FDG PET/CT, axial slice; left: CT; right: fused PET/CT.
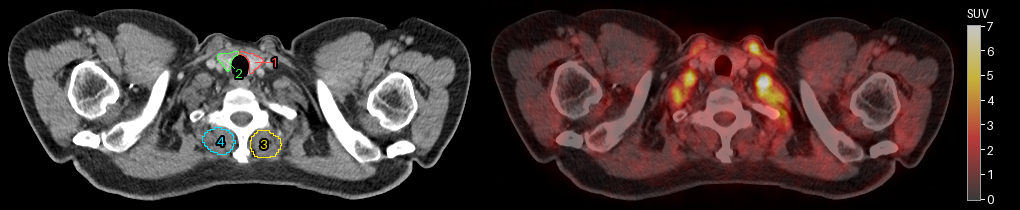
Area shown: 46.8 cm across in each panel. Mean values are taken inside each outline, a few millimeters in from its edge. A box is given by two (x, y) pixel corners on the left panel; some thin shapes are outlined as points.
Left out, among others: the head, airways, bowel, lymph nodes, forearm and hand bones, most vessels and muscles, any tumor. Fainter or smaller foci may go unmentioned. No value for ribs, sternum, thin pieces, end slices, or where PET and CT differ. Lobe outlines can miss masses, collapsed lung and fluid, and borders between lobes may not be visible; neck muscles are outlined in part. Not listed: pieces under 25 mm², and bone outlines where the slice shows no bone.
The slice passes through the thoracic inlet.
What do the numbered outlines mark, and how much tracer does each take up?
1: left thyroid lobe
2: right thyroid lobe
3: left deep back muscles, SUVmean about 1.3
4: right deep back muscles, SUVmean about 1.2
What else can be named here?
Left clavicle: outline (318, 79) (328, 89) (347, 125) (376, 147) (377, 158) (362, 160) (358, 153) (352, 154) (340, 141) (322, 109) (317, 92); SUVmean about 0.7
Right clavicle: outline (166, 70) (169, 72) (167, 85) (152, 119) (125, 149) (107, 148) (103, 144) (105, 134) (120, 123) (134, 121) (143, 113) (158, 78); SUVmean about 0.9
Left humerus: (367, 72)-(416, 130); SUVmean about 0.5
Right humerus: (68, 61)-(118, 119); SUVmean about 0.6
Left scapula: (387, 140)-(413, 157); SUVmean about 0.6
Right scapula: (74, 130)-(104, 147); SUVmean about 0.4
Vertebrae (parts of two levels): (225, 89)-(254, 99) and outline (223, 102) (238, 108) (254, 102) (260, 111) (267, 112) (267, 124) (255, 128) (245, 140) (248, 154) (244, 162) (234, 156) (240, 145) (233, 130) (225, 125) (202, 121) (205, 115) (221, 111); SUVmean about 1.1
Right rib: (190, 110)-(204, 120)
Left rib: (270, 104)-(295, 119)
A focus of increased uptake lies in the lower neck, left of the midline, next to a left rib, at (272, 73)-(303, 119); peak over SUV 7, where the scale ends. There is a focus of increased uptake in the lower neck, left of the midline (peak SUV 6.6 in this picture), at (265, 42)-(278, 55). There is a focus of increased uptake in the lower neck, right of the midline (peak SUV 6.2 in this picture), at (189, 69)-(212, 104).